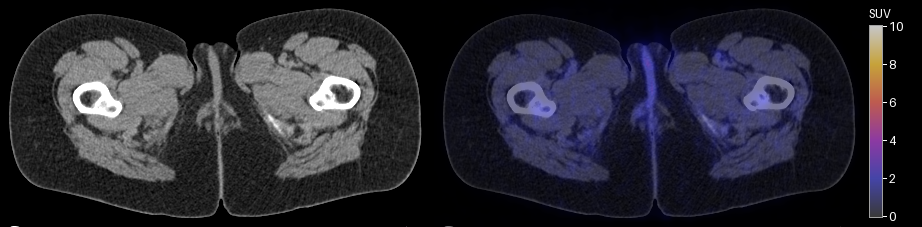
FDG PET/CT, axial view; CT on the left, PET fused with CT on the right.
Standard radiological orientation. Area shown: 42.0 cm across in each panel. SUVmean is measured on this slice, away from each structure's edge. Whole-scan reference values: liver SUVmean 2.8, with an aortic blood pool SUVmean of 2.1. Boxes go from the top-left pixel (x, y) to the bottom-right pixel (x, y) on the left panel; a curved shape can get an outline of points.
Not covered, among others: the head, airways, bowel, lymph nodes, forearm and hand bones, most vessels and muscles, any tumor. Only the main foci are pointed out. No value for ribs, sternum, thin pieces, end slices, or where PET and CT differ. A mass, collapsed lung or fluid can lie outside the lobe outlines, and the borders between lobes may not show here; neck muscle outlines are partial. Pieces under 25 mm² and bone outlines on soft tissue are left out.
Upper thighs.
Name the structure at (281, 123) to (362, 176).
Left gluteus maximus, SUVmean 0.7.
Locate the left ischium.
At (269, 115) to (277, 127).
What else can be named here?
Left femur: (310, 76) to (360, 110); SUVmean 0.9
Right gluteus maximus: (70, 126) to (169, 179); SUVmean 0.7
Right femur: (73, 81) to (121, 116); SUVmean 1.1